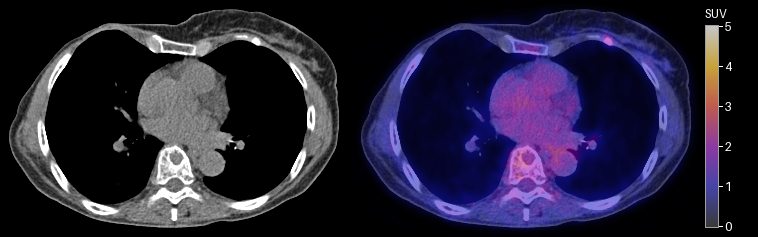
[18F]FDG PET/CT, transverse slice; left: CT; right: fused PET/CT.
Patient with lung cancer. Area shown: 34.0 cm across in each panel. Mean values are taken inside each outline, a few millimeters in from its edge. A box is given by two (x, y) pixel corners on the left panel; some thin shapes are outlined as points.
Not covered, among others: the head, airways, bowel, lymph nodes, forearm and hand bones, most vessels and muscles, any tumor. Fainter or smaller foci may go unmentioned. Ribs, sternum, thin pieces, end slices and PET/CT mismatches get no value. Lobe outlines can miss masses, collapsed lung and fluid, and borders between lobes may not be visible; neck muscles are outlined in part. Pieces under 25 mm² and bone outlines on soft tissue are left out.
The slice passes through the chest.
The left lower lobe is at (203, 102)-(306, 198), SUVmean about 0.5. Right lower lobe (46, 121)-(161, 203): SUVmean about 0.5. Right middle lobe, (46, 36)-(149, 130), SUVmean about 0.4. The left upper lobe is at (202, 41)-(304, 132), SUVmean about 0.3. Right upper lobe at outline (114, 30) (129, 36) (154, 55) (162, 53) (178, 57) (150, 72) (149, 67) (94, 37) (102, 31). Left atrium (150, 111)-(213, 141): SUVmean about 1.8. Right atrium (137, 73)-(158, 107): SUVmean about 1.4. Right ventricle (180, 61)-(216, 92): SUVmean about 1.6. Aorta (153, 78)-(193, 110) and (199, 150)-(224, 175): SUVmean about 1.9. The left deep back muscles are at (180, 199)-(221, 217), SUVmean about 1.2. Right deep back muscles, (131, 199)-(170, 218), SUVmean about 1.2. Sternum at (158, 38)-(198, 54). Vertebrae (parts of two levels) (157, 147)-(192, 184) and (147, 187)-(202, 206) and (171, 208)-(176, 218): SUVmean about 2.1. Right ribs: (48, 55)-(69, 90) and (39, 122)-(47, 155) and (51, 165)-(67, 191) and (83, 201)-(118, 214). The left ribs are at (251, 38)-(259, 44) and (291, 64)-(306, 89) and (307, 107)-(313, 130) and (290, 151)-(304, 180) and (230, 198)-(266, 209).